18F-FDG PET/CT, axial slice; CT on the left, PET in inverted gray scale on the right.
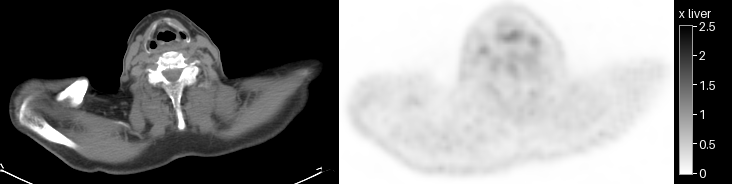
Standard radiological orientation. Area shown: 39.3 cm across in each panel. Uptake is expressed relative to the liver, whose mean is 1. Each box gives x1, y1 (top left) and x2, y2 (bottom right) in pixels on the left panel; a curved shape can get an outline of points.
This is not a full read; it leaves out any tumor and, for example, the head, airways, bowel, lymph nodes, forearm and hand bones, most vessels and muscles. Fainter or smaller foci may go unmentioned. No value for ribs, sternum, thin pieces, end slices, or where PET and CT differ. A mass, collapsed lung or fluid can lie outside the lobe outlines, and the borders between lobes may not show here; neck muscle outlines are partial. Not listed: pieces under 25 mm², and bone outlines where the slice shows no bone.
Level of the lower cervical spine.
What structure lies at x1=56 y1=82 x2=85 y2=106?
Right clavicle, about 0.3 x liver.
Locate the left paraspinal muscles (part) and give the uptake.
At x1=185 y1=93 x2=208 y2=124; about 0.4 x liver.
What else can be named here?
Right scapula: outline 30,96 34,102 33,114 72,145 46,137 22,119 23,102
Cervical vertebrae (parts of three levels): x1=163 y1=52 x2=176 y2=57 and outline 181,53 183,58 187,58 183,61 185,64 197,62 183,67 165,68 157,75 162,81 150,81 148,69 156,70 159,58 175,58 and outline 190,66 196,67 198,71 194,81 185,84 180,91 179,112 158,75 174,85 183,71
Right paraspinal muscles (part): x1=147 y1=95 x2=170 y2=125; about 0.4 x liver